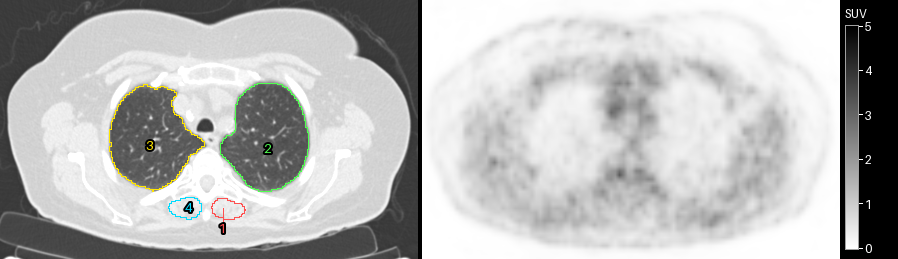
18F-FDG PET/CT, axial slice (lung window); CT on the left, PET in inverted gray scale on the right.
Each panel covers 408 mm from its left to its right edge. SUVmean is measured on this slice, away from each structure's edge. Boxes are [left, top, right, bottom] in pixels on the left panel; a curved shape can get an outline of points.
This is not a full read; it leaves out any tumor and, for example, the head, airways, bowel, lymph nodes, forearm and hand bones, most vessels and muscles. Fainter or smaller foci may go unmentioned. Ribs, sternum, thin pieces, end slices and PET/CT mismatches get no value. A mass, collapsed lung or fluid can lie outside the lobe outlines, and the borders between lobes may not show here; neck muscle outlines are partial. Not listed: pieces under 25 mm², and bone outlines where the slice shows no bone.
Chest.
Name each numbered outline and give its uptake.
1: left deep back muscles, SUVmean 1.0
2: left upper lobe, SUVmean 0.5
3: right upper lobe, SUVmean 0.5
4: right deep back muscles, SUVmean 1.1
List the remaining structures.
Left scapula: outline 342,149 348,150 350,154 338,162 336,177 330,187 309,206 307,210 309,217 291,220 290,214 305,207 329,184 335,169 336,152
Right scapula: outline 77,152 83,155 84,177 87,184 103,197 111,208 126,216 130,221 128,224 114,222 114,214 110,208 85,186 80,166 68,158 70,153
Sternum: [183, 62, 238, 83]
Vertebrae (parts of two levels): [194, 149, 224, 171] and [172, 169, 241, 202] and [203, 209, 208, 219]; SUVmean 1.6
Right ribs: [111, 81, 128, 109] and [103, 152, 116, 182] and outline 187,166 191,169 187,182 180,184 171,194 162,199 151,203 142,202 149,195 176,181
Left ribs: [286, 77, 308, 114] and [300, 158, 313, 183] and outline 226,168 243,186 282,202 271,206 242,196 225,181 223,172